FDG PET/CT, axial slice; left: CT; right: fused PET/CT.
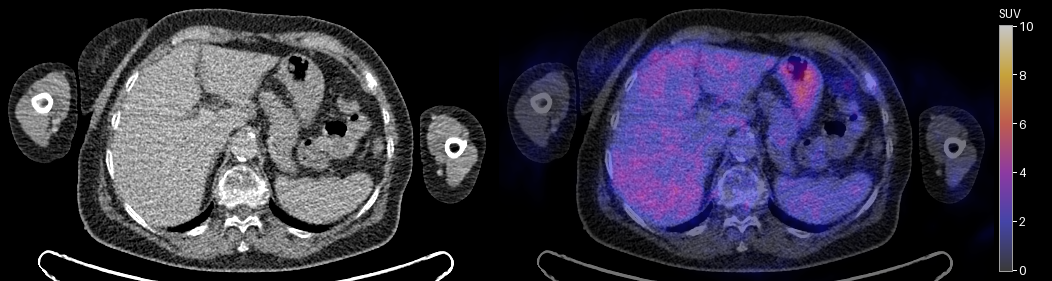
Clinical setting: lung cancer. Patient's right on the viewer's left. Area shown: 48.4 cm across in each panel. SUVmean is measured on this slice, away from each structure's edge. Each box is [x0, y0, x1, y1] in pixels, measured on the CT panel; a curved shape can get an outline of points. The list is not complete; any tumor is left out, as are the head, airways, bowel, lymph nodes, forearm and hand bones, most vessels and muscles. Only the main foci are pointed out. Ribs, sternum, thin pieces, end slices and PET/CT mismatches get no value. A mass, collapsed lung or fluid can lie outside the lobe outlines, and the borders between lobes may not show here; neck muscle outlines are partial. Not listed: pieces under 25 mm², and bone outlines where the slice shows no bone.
Lower chest and upper abdomen.
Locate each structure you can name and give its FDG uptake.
| Structure | Location | Uptake |
|---|---|---|
| right adrenal gland | [209, 151, 219, 173] | - |
| liver | [113, 44, 277, 227] | SUVmean about 2.7 |
| left lower lobe | outline 270,201 292,220 314,226 320,230 304,230 286,222 276,216 270,207 | - |
| right lower lobe | [176, 209, 209, 230] | - |
| pancreas | [260, 91, 299, 170] | SUVmean about 1.9, below the liver |
| spleen | [275, 172, 372, 223] | SUVmean about 2.1, below the liver |
| stomach | [278, 54, 323, 123] | SUVmean about 3.9, above the liver |
| aorta | [232, 132, 257, 159] | SUVmean about 1.9, below the liver |
| inferior vena cava | [209, 131, 228, 151] | SUVmean about 2.0, below the liver |
| portal and splenic vein | [186, 107, 215, 125] and [269, 143, 275, 157] | - |
| left deep back muscles | [249, 226, 302, 254] | SUVmean about 0.4 |
| right deep back muscles | [183, 226, 237, 254] | SUVmean about 0.5 |
| left humerus | [445, 137, 466, 157] | SUVmean about 0.4 |
| right humerus | [31, 92, 52, 113] | SUVmean about 0.3 |
| vertebrae (parts of three levels) | [218, 166, 265, 199] and [226, 217, 260, 231] and [240, 241, 246, 250] | SUVmean about 1.8 |
| right ribs | [127, 72, 137, 88] and [112, 111, 118, 125] and [106, 149, 112, 174] and [124, 203, 151, 230] and [187, 226, 203, 234] | - |
| left ribs | [367, 72, 376, 88] and [383, 109, 388, 122] and [387, 138, 392, 153] and [358, 189, 377, 214] and [289, 228, 312, 237] | - |